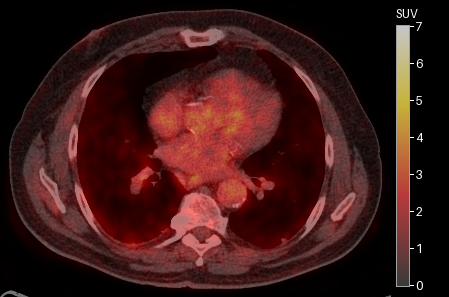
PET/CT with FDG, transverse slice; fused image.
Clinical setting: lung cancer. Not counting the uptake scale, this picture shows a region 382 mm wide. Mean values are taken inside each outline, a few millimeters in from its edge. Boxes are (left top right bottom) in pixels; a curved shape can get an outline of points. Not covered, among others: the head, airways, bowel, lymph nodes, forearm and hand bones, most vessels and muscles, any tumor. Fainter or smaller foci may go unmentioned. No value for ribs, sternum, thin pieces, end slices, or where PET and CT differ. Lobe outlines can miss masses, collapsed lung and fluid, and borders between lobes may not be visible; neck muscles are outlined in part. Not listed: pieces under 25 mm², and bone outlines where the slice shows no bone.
The slice passes through the chest.
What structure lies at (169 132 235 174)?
Left atrium, SUVmean 2.5.
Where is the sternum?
At (184 30 214 46).
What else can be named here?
Right ventricle: (189 68 257 108); SUVmean 1.8
Right ribs: (81 67 103 97) and (69 127 77 160) and (76 185 100 234) and (154 223 184 248)
Right middle lobe: (78 50 214 177); SUVmean 0.8
Right atrium: (150 89 185 135); SUVmean 2.4
Right deep back muscles: (153 246 194 265); SUVmean 1.4
Left lower lobe: (229 170 322 248); SUVmean 0.9
Right upper lobe: (121 53 165 61) and (190 47 211 54)
Left ribs: (295 68 319 100) and (326 136 332 168) and (300 198 323 238) and (219 220 225 235)
Aorta: (216 179 246 208) and (186 104 206 123); SUVmean 2.7
Left deep back muscles: (207 247 248 269); SUVmean 1.2
Left upper lobe: (244 52 323 175); SUVmean 0.8
Right scapula: outline 41,169 56,185 64,211 57,206 51,193 42,182 40,177
Left scapula: (332 193 354 219)
Left ventricle: (241 107 266 131) and (229 130 239 137) and (220 115 223 124)
Vertebrae (parts of three levels): (180 193 222 229) and (184 235 194 240) and (209 235 217 240) and (183 239 220 254) and (196 258 202 265); SUVmean 2.1
Right lower lobe: (81 159 185 243); SUVmean 1.1
Myocardium: (221 89 283 149); SUVmean 1.9